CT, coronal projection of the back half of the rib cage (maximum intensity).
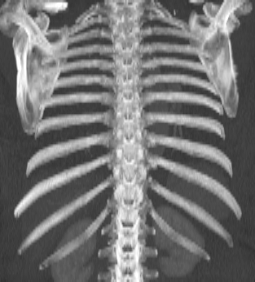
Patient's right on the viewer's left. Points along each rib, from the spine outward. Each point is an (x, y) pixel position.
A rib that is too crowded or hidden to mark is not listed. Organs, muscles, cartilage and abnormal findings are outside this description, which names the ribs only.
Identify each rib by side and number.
Right 1st rib: (94, 9)
Left 1st rib: (153, 6)
Right 2nd rib: (96, 20)
Left 2nd rib: (154, 16) (175, 21)
Right 3rd rib: (96, 32) (76, 38)
Left 3rd rib: (155, 30) (176, 31)
Right 4th rib: (98, 49) (77, 51)
Left 4th rib: (156, 46) (177, 48)
Right 5th rib: (98, 64) (77, 65)
Left 5th rib: (156, 61) (177, 62) (198, 66)
Right 6th rib: (98, 79) (77, 80) (57, 85)
Left 6th rib: (156, 79) (177, 78) (198, 82)
Right 7th rib: (98, 97) (77, 97) (57, 100)
Left 7th rib: (156, 95) (177, 96) (198, 99)
Right 8th rib: (99, 116) (78, 119) (58, 123)
Left 8th rib: (157, 117) (178, 119) (199, 123)
Right 9th rib: (100, 139) (79, 144) (59, 150)
Left 9th rib: (158, 140) (179, 143) (200, 150)
Right 10th rib: (100, 161) (80, 170) (59, 180)
Left 10th rib: (159, 161) (180, 170) (200, 179)
Right 11th rib: (100, 188) (79, 202) (57, 217)
Left 11th rib: (158, 189) (179, 201) (199, 214)
Right 12th rib: (99, 221) (77, 241) (56, 256)
Left 12th rib: (157, 219) (177, 237) (198, 250)